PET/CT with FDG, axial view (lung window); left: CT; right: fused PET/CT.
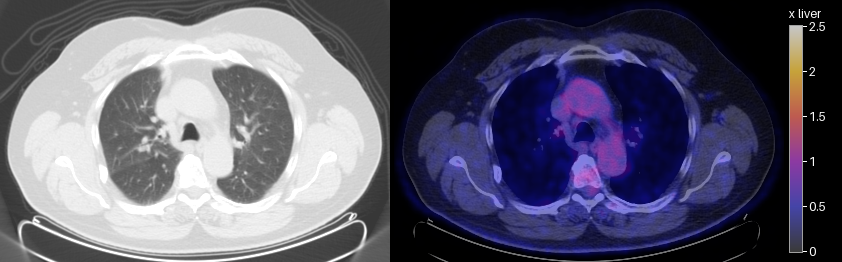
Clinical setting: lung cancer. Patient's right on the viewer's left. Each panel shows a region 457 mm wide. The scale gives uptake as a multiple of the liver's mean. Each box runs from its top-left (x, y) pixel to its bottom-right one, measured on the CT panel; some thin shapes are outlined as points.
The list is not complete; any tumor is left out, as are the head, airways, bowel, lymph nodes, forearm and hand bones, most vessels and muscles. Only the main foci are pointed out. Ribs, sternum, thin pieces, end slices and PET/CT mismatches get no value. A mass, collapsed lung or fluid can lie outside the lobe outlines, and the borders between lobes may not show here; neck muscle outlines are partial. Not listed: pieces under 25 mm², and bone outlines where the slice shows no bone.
Thoracic level.
Outlined structures:
- Left lower lobe: (216, 163) to (274, 203); mean uptake 0.3 times the liver's
- Right lower lobe: (109, 157) to (180, 204); mean uptake 0.3 times the liver's
- Left upper lobe: (213, 64) to (294, 181); mean uptake 0.3 times the liver's
- Right upper lobe: (99, 67) to (181, 172); mean uptake 0.3 times the liver's
- Aorta: (174, 80) to (215, 118) and (204, 137) to (232, 176); mean uptake 0.8 times the liver's
- Left deep back muscles: (200, 205) to (228, 224); mean uptake 0.5 times the liver's
- Right deep back muscles: (164, 203) to (191, 224); mean uptake 0.4 times the liver's
- Left scapula: outline (327, 152) (333, 152) (336, 156) (335, 159) (324, 162) (319, 167) (313, 181) (298, 191) (291, 199) (288, 199) (295, 189) (306, 185) (313, 178) (321, 158)
- Right scapula: outline (61, 156) (69, 159) (74, 174) (81, 185) (87, 190) (98, 194) (107, 206) (102, 205) (96, 196) (86, 192) (76, 181) (72, 171) (67, 166) (62, 166) (56, 162) (57, 158)
- Sternum: (167, 44) to (219, 60)
- Vertebrae (parts of two levels): (180, 162) to (207, 187) and (200, 194) to (208, 199) and (179, 197) to (208, 210) and (212, 203) to (224, 210); mean uptake 0.9 times the liver's
- Right ribs: (133, 63) to (141, 70) and (96, 83) to (113, 106) and (92, 125) to (97, 147) and (99, 165) to (106, 182) and outline (177, 186) (175, 198) (163, 208) (162, 213) (132, 213) (120, 205) (120, 203) (138, 207) (155, 205) (171, 197) (176, 192)
- Left ribs: (240, 59) to (250, 66) and (268, 69) to (290, 94) and (294, 117) to (301, 139) and (286, 156) to (297, 176) and outline (210, 187) (221, 197) (242, 205) (255, 204) (276, 194) (278, 197) (272, 204) (256, 212) (228, 212) (227, 207) (211, 195)